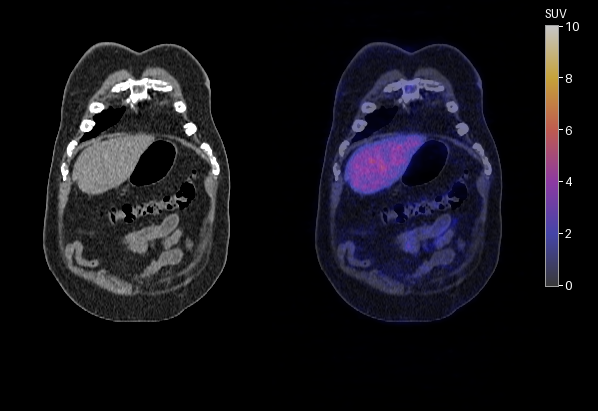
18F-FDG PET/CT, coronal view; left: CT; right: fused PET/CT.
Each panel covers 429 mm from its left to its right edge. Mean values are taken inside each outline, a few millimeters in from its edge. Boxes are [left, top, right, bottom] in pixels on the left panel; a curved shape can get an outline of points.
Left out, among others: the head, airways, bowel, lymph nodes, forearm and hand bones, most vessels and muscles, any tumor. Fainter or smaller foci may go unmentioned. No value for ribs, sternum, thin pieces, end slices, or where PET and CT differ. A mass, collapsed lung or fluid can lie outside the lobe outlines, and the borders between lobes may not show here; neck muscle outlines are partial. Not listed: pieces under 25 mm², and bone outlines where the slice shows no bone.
The plane lies in the front part of the trunk.
| Structure | Location | Uptake |
|---|---|---|
| liver | [71, 135, 153, 194] | mean SUV 3.2 |
| middle lobe of the right lung | outline 120,109 122,109 122,112 115,123 103,128 94,136 89,136 82,140 87,133 96,127 96,116 103,116 112,111 115,113 | - |
| stomach with its contents | [128, 141, 176, 185] | mean SUV 0.4, well below the liver |
| sternum | [129, 79, 147, 104] | - |
| right ribs | [90, 103, 102, 112] and [81, 120, 94, 130] and [68, 141, 75, 149] | - |
| left ribs | [174, 101, 183, 112] and [185, 124, 194, 134] | - |